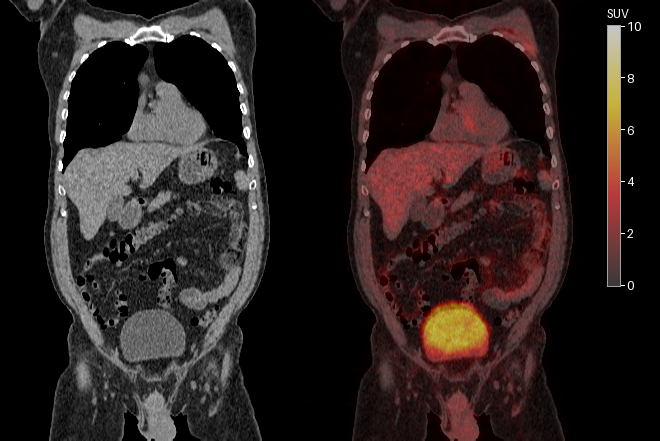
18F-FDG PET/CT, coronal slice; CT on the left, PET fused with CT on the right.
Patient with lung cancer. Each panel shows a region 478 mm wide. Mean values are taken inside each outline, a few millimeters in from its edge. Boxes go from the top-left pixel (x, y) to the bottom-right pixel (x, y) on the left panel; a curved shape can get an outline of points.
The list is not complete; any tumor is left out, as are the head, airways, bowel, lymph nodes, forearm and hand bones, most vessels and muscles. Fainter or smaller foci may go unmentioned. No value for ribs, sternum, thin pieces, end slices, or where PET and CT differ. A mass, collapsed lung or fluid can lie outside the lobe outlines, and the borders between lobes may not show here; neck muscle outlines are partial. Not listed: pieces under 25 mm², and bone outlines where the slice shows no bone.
The plane lies in the front part of the trunk.
[{"structure": "urinary bladder", "location": "(121, 310) to (183, 357)", "uptake": "peak SUV 8.0 in this picture"}, {"structure": "gallbladder", "location": "(107, 197) to (123, 220)", "uptake": "SUVmean about 1.0, below the liver"}, {"structure": "liver", "location": "(63, 143) to (191, 241)", "uptake": "SUVmean about 2.0"}, {"structure": "left lower lobe", "location": "outline (237, 135) (239, 135) (239, 138) (244, 144) (246, 155) (240, 151) (239, 146) (235, 142) (232, 142) (227, 138) (220, 138) (236, 137)"}, {"structure": "right lower lobe", "location": "outline (113, 135) (120, 136) (114, 142) (106, 143) (105, 145) (98, 145) (97, 147) (84, 145) (80, 147) (63, 168) (65, 150) (69, 150) (77, 144) (108, 139)"}, {"structure": "right middle lobe", "location": "(63, 101) to (134, 149)", "uptake": "SUVmean about 0.3, well below the liver"}, {"structure": "left upper lobe", "location": "(154, 36) to (241, 136)", "uptake": "SUVmean about 0.3, well below the liver"}, {"structure": "right upper lobe", "location": "(68, 41) to (146, 113)", "uptake": "SUVmean about 0.3, well below the liver"}, {"structure": "pancreas", "location": "(147, 191) to (177, 213)", "uptake": "SUVmean about 1.1, below the liver"}, {"structure": "spleen", "location": "(235, 171) to (247, 190)", "uptake": "SUVmean about 1.1, below the liver"}, {"structure": "stomach", "location": "(178, 146) to (217, 183) and (131, 212) to (140, 224)", "uptake": "SUVmean about 1.4, below the liver"}, {"structure": "myocardium", "location": "(161, 105) to (206, 143)", "uptake": "SUVmean about 1.6, below the liver"}, {"structure": "right atrium", "location": "(128, 98) to (146, 140)", "uptake": "SUVmean about 1.1, below the liver"}, {"structure": "left ventricle", "location": "(173, 113) to (202, 140)", "uptake": "SUVmean about 1.3, below the liver"}, {"structure": "right ventricle", "location": "(145, 94) to (183, 142)", "uptake": "SUVmean about 1.3, below the liver"}, {"structure": "aorta", "location": "(140, 79) to (145, 83)"}, {"structure": "portal and splenic vein", "location": "(131, 175) to (137, 181)"}, {"structure": "pulmonary artery", "location": "(155, 81) to (178, 95)", "uptake": "SUVmean about 1.2, below the liver"}, {"structure": "sternum", "location": "(131, 26) to (166, 42)"}, {"structure": "right ribs", "location": "(98, 41) to (105, 46) and (81, 54) to (87, 63) and (68, 71) to (74, 80) and (63, 92) to (69, 98) and (62, 109) to (67, 117) and (60, 131) to (64, 142) and (58, 161) to (62, 170) and (59, 186) to (64, 194)"}, {"structure": "left ribs", "location": "(190, 32) to (199, 37) and (212, 43) to (219, 50) and (228, 62) to (235, 70) and (237, 84) to (242, 93) and (240, 103) to (245, 113) and (243, 128) to (249, 138) and (249, 156) to (252, 166) and (250, 180) to (255, 189)"}]
On PET there is increased uptake at (120, 302) to (183, 356), in or next to the urinary bladder (peak SUV 8.0 in this picture).